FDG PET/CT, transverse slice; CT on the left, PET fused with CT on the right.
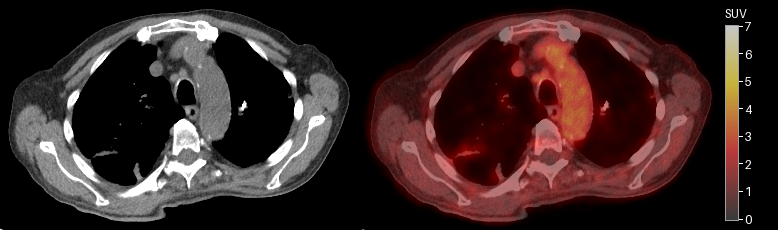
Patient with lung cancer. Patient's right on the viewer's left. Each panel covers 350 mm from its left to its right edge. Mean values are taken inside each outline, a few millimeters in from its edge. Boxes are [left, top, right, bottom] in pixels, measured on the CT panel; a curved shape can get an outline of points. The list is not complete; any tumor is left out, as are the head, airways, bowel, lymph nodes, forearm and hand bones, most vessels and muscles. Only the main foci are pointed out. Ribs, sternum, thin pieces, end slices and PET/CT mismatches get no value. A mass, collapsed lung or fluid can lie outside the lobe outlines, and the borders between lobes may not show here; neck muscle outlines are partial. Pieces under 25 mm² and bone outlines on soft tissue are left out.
Chest.
The left lower lobe is at [215, 137, 266, 167], SUVmean 0.8. Right lower lobe [90, 137, 167, 185]: SUVmean 0.9. The left upper lobe is at [213, 34, 294, 156], SUVmean 0.7. Right upper lobe [73, 41, 183, 159]: SUVmean 0.7. The aorta is at [193, 57, 230, 140], SUVmean 3.1. Left deep back muscles [193, 168, 220, 188]: SUVmean 1.5. Right deep back muscles, [161, 173, 184, 194], SUVmean 1.6. Left scapula at outline 318,115 323,116 322,122 310,129 304,148 283,168 279,176 280,183 269,188 268,184 275,174 303,145 310,119. Right scapula: outline 43,141 53,144 58,160 66,171 84,181 108,202 96,203 94,193 82,182 69,177 61,169 55,156 40,147. The sternum is at [148, 19, 199, 35]. The vertebrae (parts of two levels) are at [175, 120, 193, 127] and [173, 127, 199, 155] and [168, 159, 205, 182], SUVmean 1.9. The right ribs are at [90, 54, 107, 73] and [67, 92, 78, 109] and [64, 122, 72, 142] and [74, 156, 97, 180] and outline 166,156 167,159 156,177 153,189 147,189 135,195 127,194 152,174 164,162. The left ribs are at [250, 43, 267, 60] and [284, 72, 295, 85] and [294, 102, 302, 119] and [268, 142, 290, 165].